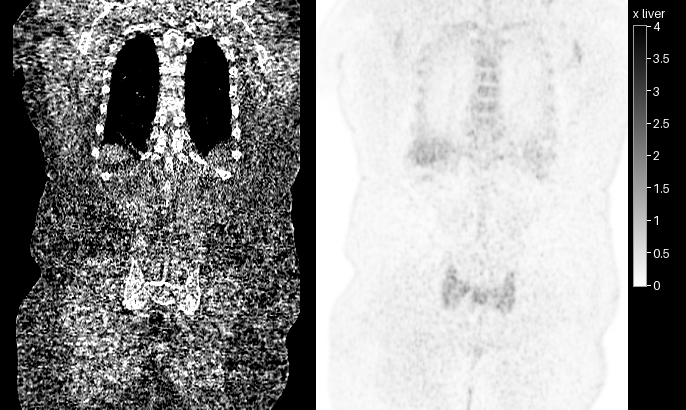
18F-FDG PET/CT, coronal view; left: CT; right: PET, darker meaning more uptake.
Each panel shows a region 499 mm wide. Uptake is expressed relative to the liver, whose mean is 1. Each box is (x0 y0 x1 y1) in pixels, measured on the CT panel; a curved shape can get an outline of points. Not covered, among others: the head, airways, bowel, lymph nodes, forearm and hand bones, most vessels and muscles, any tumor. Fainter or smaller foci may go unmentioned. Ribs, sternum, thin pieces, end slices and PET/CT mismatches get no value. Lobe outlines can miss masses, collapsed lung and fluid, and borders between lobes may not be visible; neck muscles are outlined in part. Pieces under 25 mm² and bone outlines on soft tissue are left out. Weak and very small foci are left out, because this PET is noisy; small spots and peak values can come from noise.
The plane lies in the back part of the trunk.
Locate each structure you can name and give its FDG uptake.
Structures:
- Liver: (100 145 128 164); mean uptake on this slice 0.9 times the whole liver's mean
- Left lower lobe: (183 37 230 156); mean uptake 0.2 times the liver's
- Right lower lobe: (101 72 157 159); mean uptake 0.3 times the liver's
- Right upper lobe: (109 34 156 93); mean uptake 0.3 times the liver's
- Spleen: (207 149 223 164)
- Left deep back muscles: (168 163 218 282) and (175 0 195 30); mean uptake 0.3 times the liver's
- Right deep back muscles: (121 161 163 280) and (148 1 169 31); mean uptake 0.2 times the liver's
- Left gluteus maximus: (170 274 240 409); mean uptake 0.3 times the liver's
- Right gluteus maximus: (63 258 139 403); mean uptake 0.3 times the liver's
- Right gluteus medius: (112 268 124 283)
- Left ilium: (185 269 199 312); mean uptake 1.0 times the liver's
- Right ilium: (124 258 142 308); mean uptake 1.0 times the liver's
- Sacrum and coccyx: outline 164,277 169,284 181,286 181,292 187,297 189,308 192,312 189,314 183,312 177,305 179,300 171,288 165,285 152,289 142,300 143,304 133,308 135,294 140,292 143,284 151,280 157,283 and (153 293 172 304) and (157 344 164 350); mean uptake 1.1 times the liver's
- Left scapula: (253 38 265 69) and outline 243,0 252,0 252,2 237,9 234,18 228,7 and (239 18 251 33); mean uptake 0.6 times the liver's
- Right scapula: outline 97,0 125,4 125,6 123,8 109,9 106,14 102,15 94,22 102,11 102,4 and (79 31 91 55); mean uptake 0.5 times the liver's
- Vertebrae (parts of 12 levels): (169 4 173 11) and (170 18 175 25) and (152 23 159 31) and (186 25 193 31) and (163 29 182 37) and (163 38 168 46) and (177 38 182 47) and (162 56 181 69) and (161 70 181 84) and (160 85 180 99) and (160 101 181 113) and (160 116 165 125) and (173 117 179 125) and (171 129 182 151) and (155 130 164 151) and (178 154 186 162) and (151 155 158 159) and (165 157 172 170) and (165 180 169 189); mean uptake 0.9 times the liver's
- Right ribs: (125 25 146 34) and (154 38 160 44) and (109 44 115 52) and (158 51 162 59) and (105 57 113 63) and (160 67 161 74) and (102 72 109 78) and (102 86 108 94) and (100 104 106 113) and (155 111 159 122) and (96 124 102 132) and (151 127 157 138) and (92 148 98 157) and (142 152 149 159) and (102 173 107 179)
- Left ribs: (205 23 210 27) and (221 38 228 44) and (185 40 192 46) and (181 53 185 62) and (227 53 233 59) and (181 66 184 74) and (230 67 235 77) and (230 86 235 96) and (181 98 183 104) and (232 105 237 116) and (180 113 184 122) and (233 129 238 138) and (182 130 188 138) and (232 151 240 159) and (190 152 202 163) and (219 170 229 178)